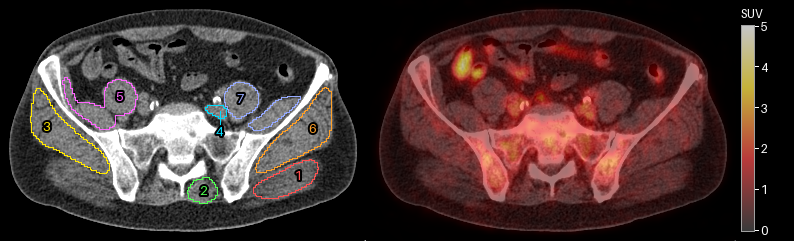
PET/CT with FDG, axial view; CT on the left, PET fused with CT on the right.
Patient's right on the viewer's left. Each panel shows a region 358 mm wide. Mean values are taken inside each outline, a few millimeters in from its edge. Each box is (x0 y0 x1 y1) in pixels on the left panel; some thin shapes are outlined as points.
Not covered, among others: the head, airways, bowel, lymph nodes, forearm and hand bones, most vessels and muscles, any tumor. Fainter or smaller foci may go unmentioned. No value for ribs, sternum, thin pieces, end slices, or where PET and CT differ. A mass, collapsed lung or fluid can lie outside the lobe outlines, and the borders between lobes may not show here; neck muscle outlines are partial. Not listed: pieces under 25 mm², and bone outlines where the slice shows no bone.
Pelvic level.
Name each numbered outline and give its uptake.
1: left gluteus maximus, SUVmean 0.6
2: left deep back muscles, SUVmean 0.7
3: right gluteus medius, SUVmean 0.7
4: left iliac vein
5: right iliopsoas, SUVmean 0.7
6: left gluteus medius, SUVmean 0.8
7: left psoas and iliacus, SUVmean 0.7
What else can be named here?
Left iliac artery: (219 88 226 95)
Right iliac artery: (138 91 147 99)
Right iliac vein: (138 100 149 115)
Right deep back muscles: (141 177 175 204); SUVmean 0.7
Right gluteus maximus: (44 159 111 204); SUVmean 0.5
Left ilium: outline 321,62 328,67 331,78 264,143 247,173 247,189 240,198 227,201 221,180 227,163 241,149 245,134 266,134 277,127 304,98; SUVmean 1.6
Right ilium: outline 51,54 57,54 60,62 61,90 69,109 93,130 101,133 117,130 120,147 137,171 138,184 132,201 119,196 113,184 112,165 101,145 62,110 45,86 39,63; SUVmean 1.6
Sacrum: (119 111 243 169) and outline 198,162 203,162 204,173 188,178 183,184 183,193 178,181 159,175 159,165 162,163 173,174 181,177 186,176; SUVmean 1.9
There is increased uptake outside the named organs at (91 61 94 69) (peak SUV 4.5 in this picture).